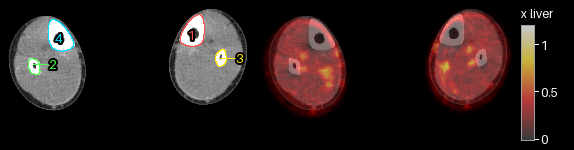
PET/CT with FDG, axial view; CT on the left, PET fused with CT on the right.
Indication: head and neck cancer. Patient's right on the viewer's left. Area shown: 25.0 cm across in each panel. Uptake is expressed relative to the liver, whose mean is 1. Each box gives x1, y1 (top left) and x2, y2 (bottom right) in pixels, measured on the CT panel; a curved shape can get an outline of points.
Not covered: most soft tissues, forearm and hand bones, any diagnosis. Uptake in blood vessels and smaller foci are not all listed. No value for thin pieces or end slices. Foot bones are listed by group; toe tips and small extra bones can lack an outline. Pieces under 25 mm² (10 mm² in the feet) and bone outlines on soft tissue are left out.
The slice passes through the lower legs.
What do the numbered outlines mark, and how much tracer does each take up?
1: left tibia, mean uptake 0.1 times the liver's
2: right fibula
3: left fibula
4: right tibia, mean uptake 0.1 times the liver's